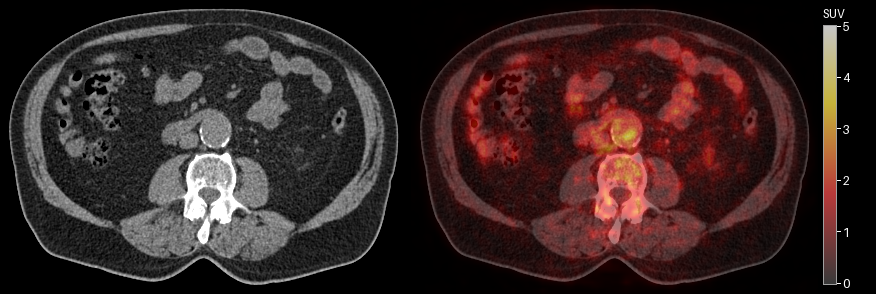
FDG PET/CT, transverse slice; left: CT; right: fused PET/CT.
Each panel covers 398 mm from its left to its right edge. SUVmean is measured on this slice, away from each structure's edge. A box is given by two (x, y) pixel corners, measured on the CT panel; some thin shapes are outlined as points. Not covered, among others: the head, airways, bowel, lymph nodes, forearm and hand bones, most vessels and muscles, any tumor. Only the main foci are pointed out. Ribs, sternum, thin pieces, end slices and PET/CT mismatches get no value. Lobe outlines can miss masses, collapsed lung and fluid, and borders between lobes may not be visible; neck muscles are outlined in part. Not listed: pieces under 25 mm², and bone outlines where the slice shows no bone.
Abdominal level.
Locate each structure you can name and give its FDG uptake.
Outlined structures:
- Aorta: (199, 115)-(230, 146); SUVmean 2.5
- Inferior vena cava: (179, 133)-(198, 147); SUVmean 2.1
- Left deep back muscles: (213, 216)-(281, 255); SUVmean 0.8
- Right deep back muscles: (130, 213)-(195, 254); SUVmean 0.8
- Left psoas: (237, 159)-(267, 206); SUVmean 0.9
- Right psoas: (150, 158)-(181, 201); SUVmean 0.7
- Vertebrae (parts of two levels): (182, 155)-(249, 223) and (191, 205)-(204, 218) and (211, 205)-(222, 218) and (197, 221)-(209, 243); SUVmean 2.1